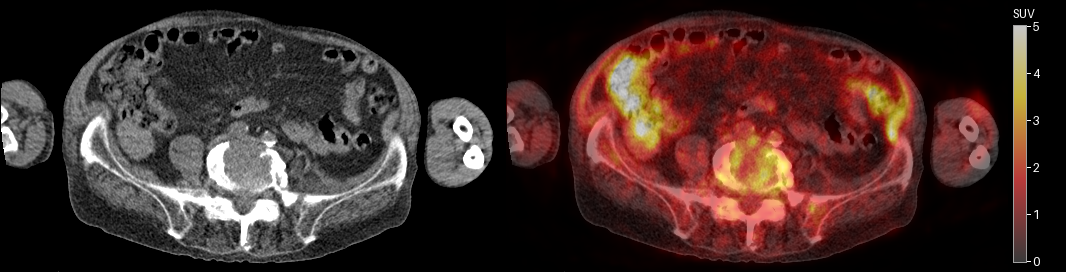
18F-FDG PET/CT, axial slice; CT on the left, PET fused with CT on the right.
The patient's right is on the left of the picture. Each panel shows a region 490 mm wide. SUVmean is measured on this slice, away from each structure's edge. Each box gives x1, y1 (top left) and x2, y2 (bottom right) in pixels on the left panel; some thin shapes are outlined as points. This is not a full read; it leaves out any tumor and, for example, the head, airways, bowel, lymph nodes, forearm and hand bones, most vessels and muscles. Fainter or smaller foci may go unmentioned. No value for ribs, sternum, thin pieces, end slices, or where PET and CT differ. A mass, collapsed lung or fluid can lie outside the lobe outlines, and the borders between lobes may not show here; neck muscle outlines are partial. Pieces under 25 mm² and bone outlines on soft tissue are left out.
Pelvic level.
Liver x1=118 y1=123 x2=153 y2=159: mean SUV 2.6 outside the focus. Left common iliac artery at x1=261 y1=131 x2=277 y2=145. Right common iliac artery at x1=228 y1=122 x2=247 y2=134. Left common iliac vein at x1=241 y1=135 x2=263 y2=147. The right common iliac vein is at x1=209 y1=135 x2=225 y2=147. Left paraspinal muscles, x1=252 y1=228 x2=293 y2=254, mean SUV 0.8. Right paraspinal muscles x1=192 y1=220 x2=237 y2=251: mean SUV 1.0. The left gluteus medius is at x1=318 y1=185 x2=394 y2=230, mean SUV 0.8. Right gluteus medius outline 94,168 102,169 148,195 162,209 165,221 155,221 142,211 107,201 89,182 89,174: mean SUV 0.7. Left iliopsoas muscle x1=292 y1=151 x2=384 y2=193: mean SUV 0.9. Right psoas muscle, x1=171 y1=135 x2=202 y2=177, mean SUV 1.4. Right iliacus muscle at x1=132 y1=166 x2=160 y2=182. Left iliac bone, outline 394,134 404,142 407,155 402,184 399,187 381,185 335,202 314,223 313,241 304,244 295,226 308,195 340,194 367,182 385,161, mean SUV 1.4. Right iliac bone outline 98,114 105,117 111,151 127,171 144,182 179,192 183,211 191,222 182,238 175,238 167,231 171,225 166,211 148,191 126,181 99,162 84,159 80,150 81,138 84,129: mean SUV 1.5. Sacrum, x1=180 y1=188 x2=231 y2=214 and x1=281 y1=191 x2=299 y2=205 and x1=266 y1=200 x2=276 y2=205, mean SUV 1.9. The vertebra is at x1=208 y1=144 x2=285 y2=190 and x1=214 y1=209 x2=231 y2=219 and x1=249 y1=209 x2=268 y2=221 and x1=241 y1=226 x2=245 y2=244, mean SUV 2.8.
There is a focus of increased uptake at the edge of the liver (peak above the display maximum of SUV 5), at x1=129 y1=117 x2=146 y2=136.
Further areas of uptake in the abdomen or pelvis: x1=104 y1=57 x2=134 y2=114, x1=362 y1=88 x2=371 y2=100 and x1=383 y1=120 x2=388 y2=138; highest among them: peak above the display maximum of SUV 5.